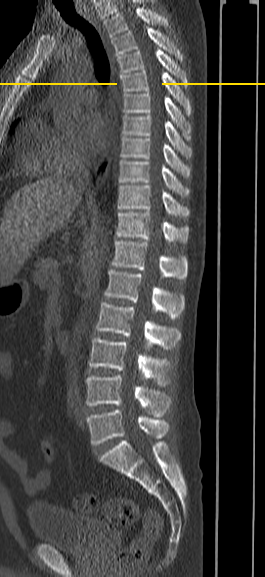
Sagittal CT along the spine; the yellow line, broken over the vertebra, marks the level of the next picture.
The line crosses the T5 vertebral body.
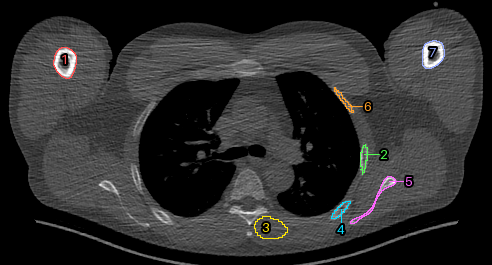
Transverse CT slice, bone window.
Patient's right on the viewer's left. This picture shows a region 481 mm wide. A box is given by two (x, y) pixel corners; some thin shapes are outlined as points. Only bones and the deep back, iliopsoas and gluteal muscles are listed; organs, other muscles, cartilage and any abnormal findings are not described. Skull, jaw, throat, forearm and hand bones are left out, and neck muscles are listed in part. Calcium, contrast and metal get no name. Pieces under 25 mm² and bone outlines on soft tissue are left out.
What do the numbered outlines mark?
1: right humerus
2: left 4th rib
3: left deep back muscles
4: left 5th rib
5: left scapula
6: left 3rd rib
7: left humerus
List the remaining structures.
T5 vertebra: (231, 169)-(264, 198) and (229, 207)-(267, 223)
Right 3rd rib: (134, 102)-(154, 135)
Right 4th rib: (131, 166)-(142, 192)
Right 5th rib: (152, 209)-(173, 225)
Right 6th rib: (225, 195)-(232, 205)
Sternum: (229, 59)-(262, 76)
Right scapula: (99, 180)-(148, 226)
Right deep back muscles: (209, 216)-(245, 238)